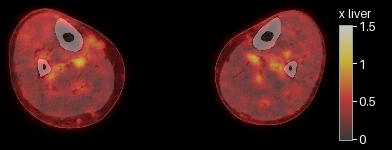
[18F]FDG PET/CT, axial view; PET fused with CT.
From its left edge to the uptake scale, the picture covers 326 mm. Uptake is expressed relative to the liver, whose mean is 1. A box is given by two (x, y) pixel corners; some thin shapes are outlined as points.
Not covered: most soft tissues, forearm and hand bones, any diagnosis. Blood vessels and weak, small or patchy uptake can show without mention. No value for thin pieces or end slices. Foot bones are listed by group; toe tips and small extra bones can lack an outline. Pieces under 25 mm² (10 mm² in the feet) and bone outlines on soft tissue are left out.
Lower legs.
Outlined structures:
- Left fibula: (285, 61)-(297, 77)
- Right fibula: (38, 58)-(49, 75)
- Left tibia: (253, 16)-(281, 50); mean uptake 0.1 times the liver's
- Right tibia: (55, 16)-(81, 52); mean uptake 0.1 times the liver's